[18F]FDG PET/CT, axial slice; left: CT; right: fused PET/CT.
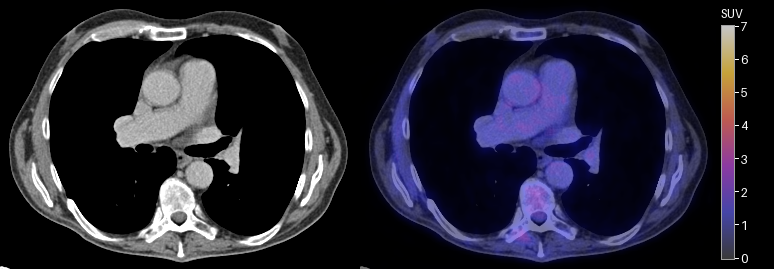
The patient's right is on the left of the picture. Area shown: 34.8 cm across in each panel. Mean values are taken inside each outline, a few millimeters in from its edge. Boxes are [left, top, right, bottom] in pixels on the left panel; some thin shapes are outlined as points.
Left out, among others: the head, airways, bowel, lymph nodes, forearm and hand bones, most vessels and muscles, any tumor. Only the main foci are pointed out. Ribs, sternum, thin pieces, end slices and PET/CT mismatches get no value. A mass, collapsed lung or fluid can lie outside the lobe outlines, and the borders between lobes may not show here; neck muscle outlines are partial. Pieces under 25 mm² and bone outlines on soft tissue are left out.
The slice passes through the chest.
| Structure | Location | Uptake |
|---|---|---|
| left lower lobe | [203, 159, 299, 233] | SUVmean 0.3 |
| right lower lobe | [73, 148, 174, 233] | SUVmean 0.3 |
| left upper lobe | [176, 35, 303, 173] | SUVmean 0.2 |
| right upper lobe | [50, 39, 171, 198] | SUVmean 0.2 |
| aorta | [143, 71, 178, 104] and [186, 160, 212, 188] | SUVmean 1.5 |
| pulmonary artery | [124, 60, 215, 144] and [227, 146, 238, 165] | SUVmean 1.5 |
| left deep back muscles | [186, 234, 222, 252] | SUVmean 0.9 |
| right deep back muscles | [150, 233, 175, 252] | SUVmean 1.6 |
| left scapula | [301, 159, 322, 205] | - |
| right scapula | [31, 165, 52, 206] | - |
| sternum | [151, 27, 185, 40] | - |
| vertebrae (parts of two levels) | [146, 179, 214, 241] and [178, 242, 183, 256] | SUVmean 1.7 |
| right ribs | [49, 69, 61, 93] and [42, 119, 49, 138] and [52, 165, 61, 190] and outline 69,200 74,202 81,216 99,233 110,239 117,239 102,239 87,232 70,210 and [138, 209, 160, 237] | - |
| left ribs | [245, 35, 275, 51] and [296, 83, 308, 108] and [306, 131, 311, 150] and [295, 176, 303, 198] and [195, 206, 202, 218] and [239, 225, 279, 244] | - |